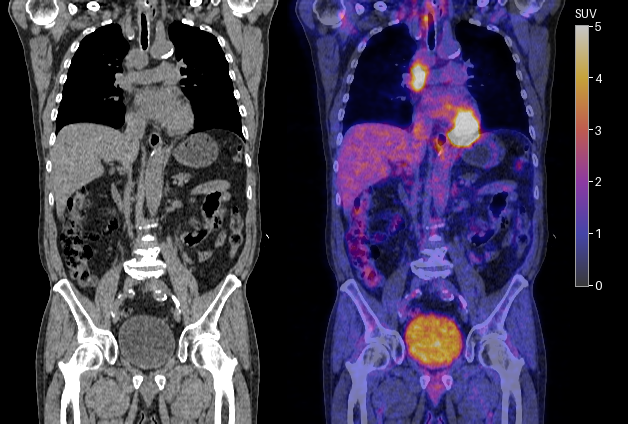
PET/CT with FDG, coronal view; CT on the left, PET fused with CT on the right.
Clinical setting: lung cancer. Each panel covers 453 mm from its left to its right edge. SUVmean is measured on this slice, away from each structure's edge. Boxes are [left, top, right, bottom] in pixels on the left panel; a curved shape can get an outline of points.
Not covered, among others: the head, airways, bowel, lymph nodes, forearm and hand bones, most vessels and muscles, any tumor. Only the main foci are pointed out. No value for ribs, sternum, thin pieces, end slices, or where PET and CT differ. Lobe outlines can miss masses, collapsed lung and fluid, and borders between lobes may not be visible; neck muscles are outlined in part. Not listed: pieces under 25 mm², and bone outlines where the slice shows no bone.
The plane lies in the middle of the trunk.
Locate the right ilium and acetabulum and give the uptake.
Outline 59,280 68,281 72,294 86,311 92,324 101,330 108,330 112,334 117,345 117,357 114,363 108,363 101,348 82,344 77,339 78,326 71,308 64,296 52,288; SUVmean 1.0.
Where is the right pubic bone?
At [132, 373, 142, 387].
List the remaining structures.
Right upper lobe: [65, 24, 128, 83]; SUVmean 0.3, well below the liver
Left ventricle: [167, 105, 184, 127]; above SUV 5, the top of the scale
Left humerus: [227, 0, 256, 12]; SUVmean 0.7
Right ribs: [102, 21, 111, 25] and [83, 28, 94, 35] and [71, 43, 78, 52] and [64, 60, 70, 68] and [59, 75, 66, 83] and [56, 94, 61, 102] and [52, 109, 56, 121] and [49, 133, 54, 143] and [46, 161, 50, 172] and [49, 193, 53, 203]
Liver: [51, 124, 138, 215]; SUVmean 2.1
Vertebrae (parts of three levels): [143, 236, 152, 239] and [124, 248, 164, 265] and outline 125,266 128,270 133,268 136,272 156,272 157,270 162,270 162,273 157,277 155,275 149,275 148,277 147,275 143,275 138,279 137,277 132,277 131,274 126,271; SUVmean 0.9
Left scapula: [212, 0, 219, 5] and [234, 13, 241, 16]
Left ribs: [181, 19, 192, 25] and [200, 26, 211, 31] and [217, 38, 223, 46] and [226, 54, 231, 63] and [229, 71, 234, 80] and [233, 90, 239, 98] and [238, 107, 245, 115] and [242, 128, 247, 138] and [245, 154, 250, 166] and [247, 186, 250, 198]
Left common iliac vein: [135, 281, 140, 282]
Right iliac artery: outline 129,289 131,289 133,292 128,294 120,302 117,306 117,310 112,316 111,310 116,296 120,295 121,293 127,293
Left atrium: [135, 88, 176, 125]; SUVmean 2.2, similar to the liver
Right middle lobe: [60, 83, 124, 117]; SUVmean 0.4, well below the liver
Left iliac vein: [142, 278, 169, 294] and [174, 310, 180, 322]; SUVmean 1.0, below the liver
Left iliac artery: [172, 295, 180, 312] and [156, 291, 162, 299]
Left femur: [191, 338, 236, 423]; SUVmean 0.6
Urinary bladder: [118, 323, 173, 367]; peak SUV 4.9 in this picture
Right iliac vein: [123, 276, 133, 292] and [113, 311, 119, 324]; SUVmean 1.1, below the liver
Left lower lobe: [192, 109, 243, 138]; SUVmean 0.2, well below the liver
Right gluteus minimus: [59, 296, 73, 344]; SUVmean 1.0
Inferior vena cava: [124, 122, 145, 149] and [123, 188, 130, 217] and [122, 159, 131, 175] and [129, 227, 131, 237]; SUVmean 2.5, above the liver
Stomach: [172, 133, 217, 168]; SUVmean 1.0, below the liver
Right iliopsoas: [73, 268, 117, 329] and [80, 377, 87, 389]; SUVmean 0.8
Pancreas: [175, 173, 190, 185]; SUVmean 0.6, well below the liver
Right clavicle: [87, 2, 98, 10]; SUVmean 1.1
Left gluteus medius: [231, 291, 245, 346]; SUVmean 0.9
Left clavicle: [190, 0, 200, 7]
Right gluteus medius: [45, 306, 60, 355]; SUVmean 0.9
Left pubic bone: [154, 373, 164, 389]; SUVmean 1.7
Left upper lobe: [168, 23, 237, 115]; SUVmean 0.2, well below the liver
Pulmonary artery: [127, 64, 173, 83]; SUVmean 1.4, below the liver
Left iliopsoas: outline 169,244 175,251 178,262 191,274 198,296 212,289 219,281 223,281 218,294 211,303 206,306 206,309 197,317 197,320 188,324 183,320 179,300 169,275 167,258; SUVmean 0.7
Right atrium: [126, 111, 144, 127]; SUVmean 1.9, similar to the liver
Aorta: [144, 146, 162, 217] and [149, 41, 171, 57]; SUVmean 1.6, below the liver
Right lower lobe: [56, 98, 123, 132]; SUVmean 0.4, well below the liver
Right humerus: [26, 0, 57, 25]; SUVmean 0.5
Left ilium and acetabulum: outline 228,274 235,276 239,281 239,286 226,296 217,317 215,329 219,334 218,339 200,340 194,346 191,344 186,349 184,361 181,361 177,355 181,332 185,326 198,322 219,294; SUVmean 0.9
Right scapula: [68, 4, 75, 12] and [46, 23, 53, 27]
Portal and splenic vein: [106, 158, 112, 160] and [173, 180, 176, 183]
Left gluteus minimus: [219, 298, 234, 348]; SUVmean 0.9
Right femur: [59, 341, 101, 423]; SUVmean 0.6
Myocardium: [165, 101, 194, 134]; above SUV 5, the top of the scale
Increased uptake in or close to the urinary bladder lies at [124, 334, 162, 361], [126, 325, 132, 329] and [152, 325, 159, 333]; brightest of these: peak SUV 4.9 in this picture.
There is a focus of increased uptake in the chest, right of the midline, next to the pulmonary artery (peak above SUV 5, the top of the scale), at [123, 62, 139, 91]. Focal uptake in the lower neck or upper chest, near the midline, at [135, 15, 141, 22]: peak SUV 4.3 in this picture.